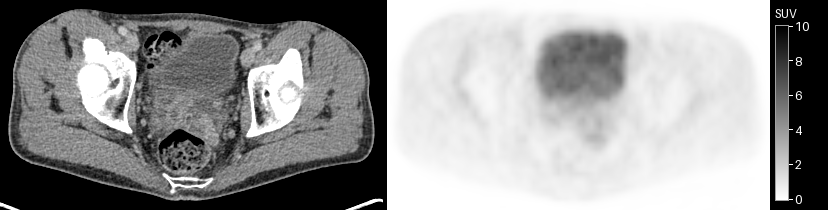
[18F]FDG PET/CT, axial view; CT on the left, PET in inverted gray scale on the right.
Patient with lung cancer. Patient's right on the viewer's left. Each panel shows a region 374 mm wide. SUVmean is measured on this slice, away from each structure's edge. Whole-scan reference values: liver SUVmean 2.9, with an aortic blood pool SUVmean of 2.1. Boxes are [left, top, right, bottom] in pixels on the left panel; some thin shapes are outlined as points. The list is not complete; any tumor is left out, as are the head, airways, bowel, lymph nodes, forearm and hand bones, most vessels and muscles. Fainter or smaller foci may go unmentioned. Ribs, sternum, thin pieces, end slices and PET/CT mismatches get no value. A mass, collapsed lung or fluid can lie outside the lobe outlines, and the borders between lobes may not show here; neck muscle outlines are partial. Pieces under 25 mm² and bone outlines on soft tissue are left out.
Pelvic level.
Anatomy and uptake:
- Urinary bladder: [160, 35, 237, 99]; peak SUV 6.8 in this picture
- Left external iliac artery: [254, 40, 262, 50]
- Right external iliac or femoral artery: [119, 26, 127, 34]
- Left external iliac or femoral vein: [242, 48, 255, 65]
- Right external iliac or femoral vein: [126, 34, 138, 50]
- Left gluteus maximus: outline 356,119 358,139 347,150 265,168 230,184 217,181 220,172 262,146 336,128; SUVmean 0.7
- Right gluteus maximus: outline 29,115 88,132 127,149 161,177 161,184 145,184 98,165 34,150 26,144 23,136; SUVmean 0.7
- Left gluteus medius: [314, 45, 359, 128]; SUVmean 0.9
- Right gluteus medius: [19, 45, 54, 119]; SUVmean 0.8
- Left gluteus minimus: [299, 46, 327, 122]; SUVmean 1.1
- Right gluteus minimus: [49, 57, 84, 113]; SUVmean 1.0
- Left iliopsoas: [258, 26, 306, 62]; SUVmean 0.9
- Right iliopsoas: [69, 14, 123, 50]; SUVmean 0.9
- Left ilium and acetabulum: [246, 49, 302, 136]; SUVmean 0.7
- Right ilium and acetabulum: [79, 39, 135, 133]; SUVmean 0.7
- Sacrum: [168, 177, 208, 187]
- Right femur: [76, 65, 107, 94]; SUVmean 0.5